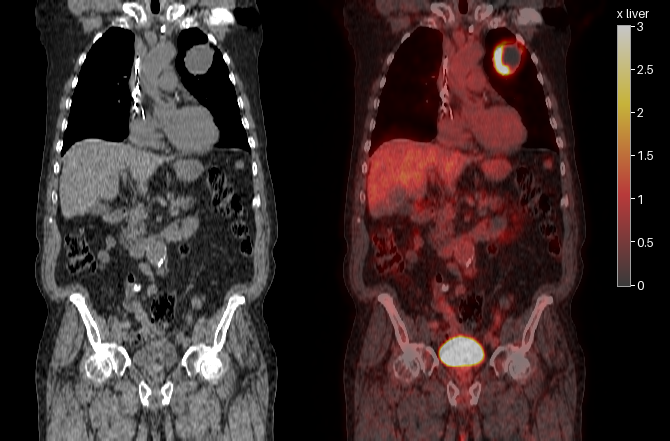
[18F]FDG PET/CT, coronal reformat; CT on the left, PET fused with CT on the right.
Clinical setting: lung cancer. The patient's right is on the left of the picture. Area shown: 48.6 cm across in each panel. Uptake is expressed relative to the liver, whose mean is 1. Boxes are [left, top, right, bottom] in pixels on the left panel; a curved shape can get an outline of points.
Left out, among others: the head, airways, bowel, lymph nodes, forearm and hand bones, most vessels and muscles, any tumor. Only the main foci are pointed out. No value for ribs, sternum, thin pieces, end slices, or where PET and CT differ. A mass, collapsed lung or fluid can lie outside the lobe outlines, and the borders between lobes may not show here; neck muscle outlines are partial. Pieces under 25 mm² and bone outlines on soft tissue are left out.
The plane lies in the middle of the trunk.
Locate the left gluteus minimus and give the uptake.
At [229, 310, 244, 356]; mean uptake 0.2 times the liver's.
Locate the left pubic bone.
At [161, 382, 172, 402].
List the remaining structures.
Right ribs: [113, 19, 126, 27] and [94, 34, 100, 43] and [79, 53, 85, 65] and [72, 78, 77, 87] and [66, 100, 70, 108] and [62, 119, 66, 130] and [56, 141, 61, 149] and [54, 163, 58, 171] and [52, 191, 56, 199]
Right gluteus minimus: [71, 310, 83, 346]; mean uptake 0.2 times the liver's
Right middle lobe: [65, 91, 130, 133]; mean uptake 0.2 times the liver's
Right lower lobe: [62, 128, 127, 152]; mean uptake 0.3 times the liver's
Left iliac artery: [178, 335, 184, 340]
Right iliac artery: [121, 322, 128, 327]
Right femur: [85, 353, 111, 377]; mean uptake 0.3 times the liver's
Left iliac vein: [179, 338, 189, 346]
Liver: [59, 138, 171, 218]; mean uptake on this slice 1.0 times the whole liver's mean
Stomach: [172, 160, 203, 180]; mean uptake 0.7 times the liver's
Left upper lobe: [176, 28, 239, 124]; mean uptake 0.2 times the liver's
Inferior vena cava: [128, 134, 145, 149]
Right atrium: [129, 106, 159, 146]; mean uptake 0.6 times the liver's
Left ventricle: [168, 113, 211, 146]; mean uptake 0.7 times the liver's
Myocardium: outline 182,106 205,106 206,109 209,109 219,131 216,143 213,143 209,149 204,149 203,152 179,152 178,149 174,149 168,143 168,138 170,138 175,144 183,144 184,147 196,147 197,144 204,144 211,137 212,131 205,116 201,112 180,112; mean uptake 0.5 times the liver's
Left femur: [201, 357, 222, 381]; mean uptake 0.2 times the liver's
Left gluteus medius: [242, 328, 254, 346]
Portal and splenic vein: [135, 206, 146, 215] and [171, 210, 178, 215] and [121, 172, 125, 180]
Right iliopsoas: [91, 310, 120, 343] and [80, 385, 92, 402]; mean uptake 0.3 times the liver's
Right iliac vein: [122, 332, 127, 340]
Left ribs: [182, 19, 194, 27] and [208, 34, 215, 43] and [223, 53, 228, 65] and [229, 75, 234, 83] and [238, 97, 242, 108] and [242, 119, 248, 127] and [248, 138, 254, 146] and [253, 163, 256, 174] and [253, 194, 259, 205]
Spleen: [237, 163, 243, 165]
Right upper lobe: [74, 28, 133, 96]; mean uptake 0.2 times the liver's
Right pubic bone: [139, 382, 150, 406]
Right thyroid lobe: [148, 9, 151, 18]
Right gluteus medius: [56, 322, 69, 349]
Right hip bone around the acetabulum: outline 71,294 80,294 83,297 86,309 96,325 100,343 116,344 117,347 122,347 125,350 130,365 123,374 116,374 107,359 96,356 96,350 89,340 84,319 75,303 71,302; mean uptake 0.5 times the liver's
Gallbladder: [91, 203, 110, 215]; mean uptake 0.3 times the liver's
Left iliopsoas: [192, 303, 227, 343] and [219, 369, 235, 399]; mean uptake 0.2 times the liver's
Pulmonary artery: [155, 69, 176, 90]; mean uptake 0.7 times the liver's
Pancreas: [119, 210, 145, 246] and [169, 197, 195, 212] and [141, 206, 145, 212]; mean uptake 0.5 times the liver's
Left lower lobe: [219, 116, 250, 149]; mean uptake 0.1 times the liver's
Right common iliac artery: [135, 285, 140, 287]
Left clavicle: [166, 3, 184, 21]; mean uptake 0.4 times the liver's
Urinary bladder: [133, 341, 176, 368]; peak above 3 times the liver's mean, the top of the scale
Aorta: [144, 44, 175, 80] and [147, 241, 166, 274] and [147, 84, 168, 115]; mean uptake 0.7 times the liver's
Right clavicle: [123, 3, 145, 21]; mean uptake 0.3 times the liver's
Left atrium: [165, 125, 172, 133]
Left hip bone: outline 234,294 239,294 240,297 243,297 244,302 239,302 238,306 233,310 222,346 217,352 212,353 212,356 209,357 199,371 193,371 192,374 188,374 182,365 185,353 190,347 198,347 199,344 203,344 204,347 214,346 215,332 225,315 230,297 233,297; mean uptake 0.4 times the liver's
Focal uptake in the left lung field, in or next to the left upper lobe, at [185, 41, 202, 74]: peak above 3 times the liver's mean, the top of the scale.